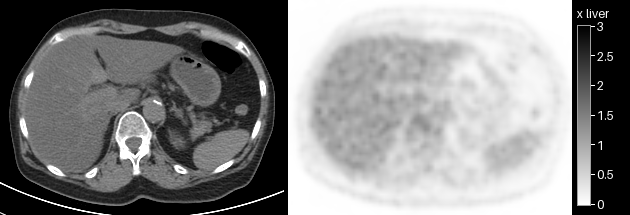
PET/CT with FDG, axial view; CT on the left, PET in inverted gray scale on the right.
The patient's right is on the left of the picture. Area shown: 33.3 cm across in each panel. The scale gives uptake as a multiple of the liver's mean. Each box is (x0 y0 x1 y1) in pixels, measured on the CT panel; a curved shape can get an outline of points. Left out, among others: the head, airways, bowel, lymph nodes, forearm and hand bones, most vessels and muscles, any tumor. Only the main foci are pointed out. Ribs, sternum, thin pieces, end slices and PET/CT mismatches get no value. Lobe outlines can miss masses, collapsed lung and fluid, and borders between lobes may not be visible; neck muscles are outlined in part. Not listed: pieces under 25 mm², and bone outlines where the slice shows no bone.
Abdomen.
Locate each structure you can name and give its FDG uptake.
[{"structure": "left adrenal gland", "location": "(171 105 183 120)"}, {"structure": "right adrenal gland", "location": "(107 113 114 123)"}, {"structure": "left kidney", "location": "(170 132 183 147)"}, {"structure": "liver", "location": "(25 36 183 171)", "uptake": "mean uptake on this slice 1.0 times the whole liver's mean"}, {"structure": "pancreas", "location": "(192 121 210 135)"}, {"structure": "spleen", "location": "(193 130 248 170)", "uptake": "mean uptake 0.8 times the liver's"}, {"structure": "stomach", "location": "(170 54 220 106)", "uptake": "mean uptake 0.3 times the liver's"}, {"structure": "aorta", "location": "(143 98 164 122)", "uptake": "mean uptake 0.9 times the liver's"}, {"structure": "inferior vena cava", "location": "(107 100 129 112)"}, {"structure": "portal and splenic vein", "location": "(89 86 117 98) and (189 112 195 121)"}, {"structure": "left deep back muscles", "location": "(141 155 183 186)", "uptake": "mean uptake 0.4 times the liver's"}, {"structure": "right deep back muscles", "location": "(90 158 131 189)", "uptake": "mean uptake 0.5 times the liver's"}, {"structure": "vertebrae (parts of two levels)", "location": "(116 112 150 158) and outline 142,150 147,151 147,153 139,159 137,164 138,173 134,173 132,161 122,156 126,151 135,155", "uptake": "mean uptake 1.2 times the liver's"}, {"structure": "right ribs", "location": "(51 35 60 43) and (25 71 32 87) and (20 118 27 137) and (47 165 63 176) and (86 168 96 177)"}, {"structure": "left ribs", "location": "(237 42 249 56) and (260 81 265 96) and (252 121 260 138) and (214 161 232 172) and (174 166 186 173)"}]